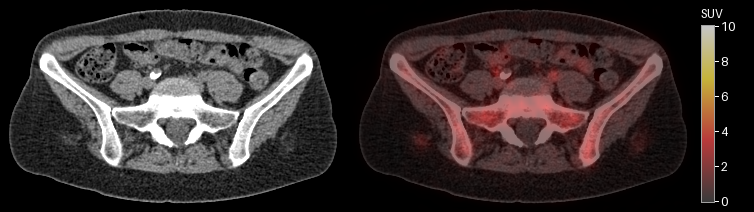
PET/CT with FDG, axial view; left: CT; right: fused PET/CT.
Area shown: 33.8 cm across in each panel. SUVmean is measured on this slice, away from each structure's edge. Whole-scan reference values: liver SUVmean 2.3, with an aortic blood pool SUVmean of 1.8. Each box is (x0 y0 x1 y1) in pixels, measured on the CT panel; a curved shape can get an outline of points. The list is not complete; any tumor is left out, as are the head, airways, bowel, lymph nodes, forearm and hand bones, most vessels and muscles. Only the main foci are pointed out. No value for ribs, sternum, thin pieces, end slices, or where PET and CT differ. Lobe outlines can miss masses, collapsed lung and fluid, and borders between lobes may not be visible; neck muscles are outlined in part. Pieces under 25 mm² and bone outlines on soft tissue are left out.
Pelvis.
Outlined structures:
- Left iliac artery: (198 72 206 80)
- Right iliac artery: (150 67 160 79)
- Left iliac vein: (185 75 203 90)
- Right iliac vein: (142 77 154 88)
- Left paraspinal muscles: (182 141 221 171); mean SUV 0.7
- Right paraspinal muscles: (128 143 171 171); mean SUV 0.7
- Right gluteus maximus: (87 143 97 153)
- Left gluteus medius: outline 301,81 304,83 303,93 288,119 271,139 253,147 253,132 262,115; mean SUV 0.7
- Right gluteus medius: outline 50,78 89,107 100,127 100,136 93,136 84,121 68,110 51,91; mean SUV 0.8
- Left psoas muscle: (205 71 240 99); mean SUV 0.9
- Left iliacus muscle: (247 83 277 105)
- Right psoas muscle: (112 71 141 96); mean SUV 0.8
- Right iliacus muscle: (76 78 109 100)
- Left iliac bone: outline 304,52 311,57 311,71 258,117 247,141 249,156 233,167 228,149 245,109 271,94; mean SUV 1.9
- Right iliac bone: outline 44,52 54,55 61,70 71,80 109,106 109,117 121,144 120,160 115,167 102,156 102,129 95,111 74,91 42,70 39,60; mean SUV 1.8
- Sacrum: (112 92 238 147); mean SUV 2.3